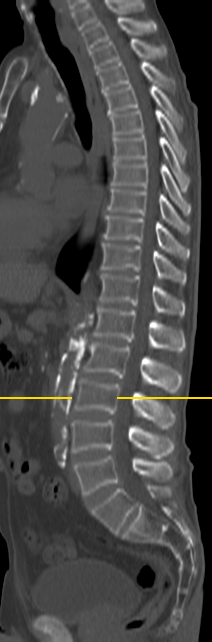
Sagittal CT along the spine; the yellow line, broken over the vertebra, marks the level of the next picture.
The line runs through the body of L3.
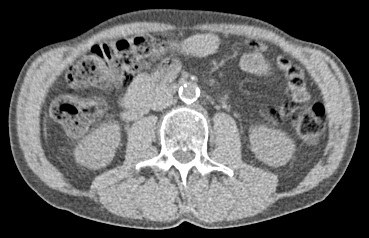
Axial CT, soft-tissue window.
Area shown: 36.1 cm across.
Body composition at L3:
Visceral fat: 137 cm²
Subcutaneous fat: 72 cm², mean density -86 HU
Skeletal muscle: 192 cm², mean density 34 HU